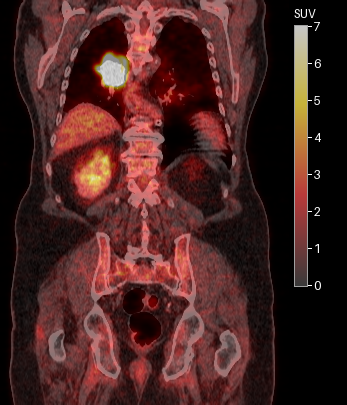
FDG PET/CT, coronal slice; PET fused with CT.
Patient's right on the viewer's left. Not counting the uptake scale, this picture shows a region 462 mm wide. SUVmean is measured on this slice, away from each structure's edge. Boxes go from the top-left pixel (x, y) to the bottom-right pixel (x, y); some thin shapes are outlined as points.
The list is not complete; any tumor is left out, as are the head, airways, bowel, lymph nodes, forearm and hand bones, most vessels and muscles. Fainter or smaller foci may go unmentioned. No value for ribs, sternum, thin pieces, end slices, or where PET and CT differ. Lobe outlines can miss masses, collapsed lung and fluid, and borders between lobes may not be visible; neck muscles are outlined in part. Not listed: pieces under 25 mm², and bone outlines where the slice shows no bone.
The plane lies in the back part of the trunk.
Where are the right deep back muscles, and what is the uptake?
At (108, 204) to (140, 248) and (122, 0) to (137, 6); SUVmean 1.1.
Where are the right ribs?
At (97, 7) to (120, 18) and (125, 21) to (132, 31) and (80, 30) to (88, 40) and (127, 34) to (129, 42) and (71, 49) to (76, 59) and (64, 67) to (69, 76) and (61, 81) to (67, 89) and (59, 94) to (64, 106) and (56, 114) to (60, 125) and (51, 135) to (55, 145) and (46, 163) to (50, 175) and (56, 195) to (59, 201).
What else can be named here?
Left gluteus medius: (190, 238) to (243, 329); SUVmean 0.9
Right lower lobe: (63, 60) to (123, 121); SUVmean 0.7
Left upper lobe: (162, 17) to (210, 78); SUVmean 0.6
Left gluteus maximus: (221, 399) to (225, 404)
Right kidney: (73, 156) to (110, 198); SUVmean 3.7
Right gluteus maximus: (40, 289) to (52, 316) and (54, 386) to (61, 400) and (43, 324) to (47, 331); SUVmean 0.8
Spleen: (194, 114) to (221, 156); SUVmean 1.5
Left gluteus minimus: (202, 311) to (207, 316)
Left ilium, acetabulum and ischium: (162, 232) to (203, 380); SUVmean 1.4
Vertebrae (parts of 14 levels): (137, 0) to (152, 12) and (120, 6) to (141, 20) and (147, 7) to (166, 21) and (132, 21) to (154, 40) and (128, 39) to (149, 57) and (127, 56) to (151, 68) and (133, 69) to (138, 70) and (123, 122) to (162, 138) and (122, 137) to (163, 156) and (122, 157) to (156, 175) and (127, 180) to (157, 205) and (128, 193) to (133, 205) and (153, 193) to (159, 203) and (115, 197) to (118, 201) and (167, 199) to (172, 205) and (141, 204) to (146, 216) and (142, 221) to (149, 235) and (141, 234) to (147, 246) and (127, 246) to (154, 258); SUVmean 2.4
Left scapula: outline (200, 0) (207, 0) (208, 2) (227, 0) (226, 33) (231, 51) (232, 68) (238, 75) (235, 102) (232, 102) (229, 51) (223, 24) (218, 16) (200, 6); SUVmean 1.2
Right hip bone: (84, 232) to (119, 378); SUVmean 1.5
Right upper lobe: (76, 19) to (126, 59); SUVmean 0.6
Sacrum: (106, 255) to (178, 293); SUVmean 2.1
Aorta: outline (134, 99) (139, 101) (142, 105) (147, 103) (148, 105) (152, 105) (158, 109) (161, 112) (160, 117) (152, 117) (152, 114) (145, 110) (140, 104) (136, 104) and (143, 56) to (160, 76)
Right femur: (48, 330) to (64, 361); SUVmean 0.4
Liver: (54, 103) to (118, 156); SUVmean 2.8
Right gluteus medius: (54, 236) to (97, 295) and (47, 300) to (59, 321); SUVmean 1.1
Right scapula: outline (64, 0) (66, 0) (71, 9) (82, 7) (83, 12) (70, 16) (65, 22) (55, 55) (45, 69) (42, 83) (38, 87) (37, 77) (40, 58) (56, 42) (60, 35) (64, 20) (62, 16) (62, 2); SUVmean 1.2
Left ribs: (165, 7) to (196, 20) and (154, 22) to (161, 33) and (202, 28) to (209, 38) and (151, 36) to (154, 46) and (207, 43) to (213, 53) and (209, 58) to (215, 66) and (213, 71) to (218, 81) and (216, 86) to (221, 98) and (218, 103) to (224, 115) and (225, 124) to (229, 136) and (232, 156) to (235, 166) and (224, 189) to (227, 196)
Left deep back muscles: (150, 204) to (186, 243) and (150, 0) to (163, 6); SUVmean 1.0
Left femur: (214, 330) to (240, 376); SUVmean 0.6
Left lower lobe: (148, 34) to (218, 168) and (224, 152) to (231, 166); SUVmean 0.9
Increased uptake in or close to the right kidney lies at (83, 174) to (103, 183), (101, 156) to (107, 168) and (103, 171) to (108, 173); brightest of these: peak SUV 6.0 in this picture.
Increased uptake in the right lung field, in or next to the right lower lobe covers (94, 52) to (128, 89) (peak above SUV 7, the top of the scale).